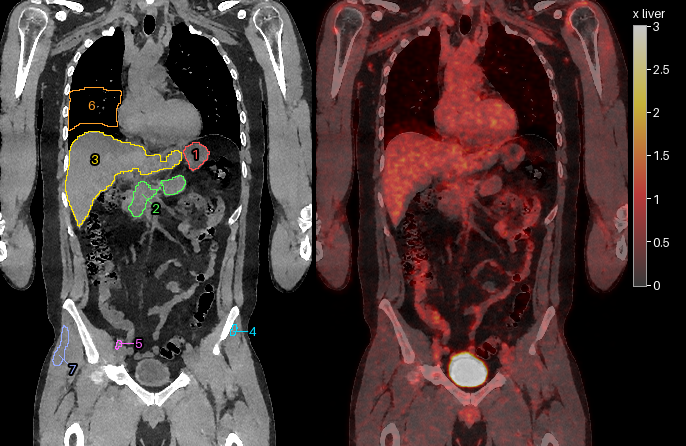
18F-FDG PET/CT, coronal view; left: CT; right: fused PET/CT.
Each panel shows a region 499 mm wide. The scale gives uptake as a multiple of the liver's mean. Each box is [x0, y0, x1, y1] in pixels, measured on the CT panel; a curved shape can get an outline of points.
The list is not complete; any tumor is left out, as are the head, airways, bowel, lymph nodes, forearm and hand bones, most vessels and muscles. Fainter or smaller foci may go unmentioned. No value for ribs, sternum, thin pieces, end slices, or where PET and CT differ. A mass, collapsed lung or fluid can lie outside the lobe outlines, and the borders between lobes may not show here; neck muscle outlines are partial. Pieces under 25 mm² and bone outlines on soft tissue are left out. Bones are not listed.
The plane lies in the middle of the trunk.
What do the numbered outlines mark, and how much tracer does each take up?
1: stomach, mean uptake 0.5 times the liver's
2: pancreas, mean uptake 0.7 times the liver's
3: liver, mean uptake on this slice 1.0 times the whole liver's mean
4: left gluteus minimus
5: right external iliac artery
6: right middle lobe, mean uptake 0.2 times the liver's
7: right gluteus medius, mean uptake 0.3 times the liver's
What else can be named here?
Urinary bladder: [135, 359, 168, 385]; peak over 3 x liver, where the scale ends
Left lower lobe: outline 220,130 238,132 240,140 239,146 228,135 214,131
Right lower lobe: outline 80,124 101,124 107,127 117,127 117,129 108,133 102,130 85,130 77,134 68,145 68,131
Left upper lobe: [166, 22, 239, 134]; mean uptake 0.2 times the liver's
Right upper lobe: [70, 27, 123, 90]; mean uptake 0.2 times the liver's
Myocardium: outline 174,96 193,102 201,115 201,129 191,140 166,141 155,131 152,115 169,135 187,137 193,133 196,126 196,117 190,106 181,101 164,100; mean uptake 0.7 times the liver's
Right atrium: [116, 95, 147, 136]; mean uptake 0.8 times the liver's
Left ventricle: [152, 101, 195, 136]; mean uptake 1.0 times the liver's
Right ventricle: [143, 115, 165, 144]; mean uptake 0.9 times the liver's
Aorta: [128, 45, 162, 109]; mean uptake 0.9 times the liver's
Left external iliac artery: [185, 344, 193, 353]
Left external iliac or femoral vein: [183, 351, 193, 369]; mean uptake 0.8 times the liver's
Right external iliac or femoral vein: [116, 346, 126, 361]; mean uptake 1.1 times the liver's
Portal and splenic vein: [122, 171, 132, 178] and [149, 182, 161, 188]
Pulmonary artery: [149, 66, 165, 86]; mean uptake 0.9 times the liver's
Right gluteus minimus: [66, 315, 81, 360]; mean uptake 0.3 times the liver's
Left iliopsoas: [191, 317, 225, 399]; mean uptake 0.3 times the liver's
Right iliopsoas: [82, 317, 114, 364] and [77, 386, 95, 411]; mean uptake 0.2 times the liver's